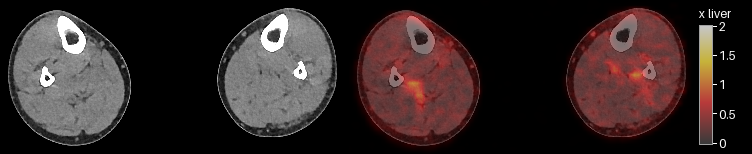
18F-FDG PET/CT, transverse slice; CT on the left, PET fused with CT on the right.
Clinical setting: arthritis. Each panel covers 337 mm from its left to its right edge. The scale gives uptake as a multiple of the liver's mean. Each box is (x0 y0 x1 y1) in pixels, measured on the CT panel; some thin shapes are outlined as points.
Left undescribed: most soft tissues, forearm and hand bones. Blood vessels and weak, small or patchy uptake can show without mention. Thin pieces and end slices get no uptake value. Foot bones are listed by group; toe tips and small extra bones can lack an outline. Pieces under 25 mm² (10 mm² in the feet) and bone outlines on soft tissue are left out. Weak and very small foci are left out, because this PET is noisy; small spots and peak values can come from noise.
The slice passes through the lower legs.
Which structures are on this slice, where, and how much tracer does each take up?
Outlined structures:
Left fibula: (294 61 306 78)
Right fibula: (40 67 53 86)
Left tibia: (261 13 288 52); mean uptake 0.1 times the liver's
Right tibia: (57 15 85 54); mean uptake 0.1 times the liver's